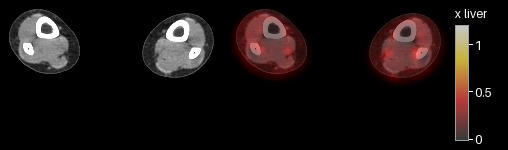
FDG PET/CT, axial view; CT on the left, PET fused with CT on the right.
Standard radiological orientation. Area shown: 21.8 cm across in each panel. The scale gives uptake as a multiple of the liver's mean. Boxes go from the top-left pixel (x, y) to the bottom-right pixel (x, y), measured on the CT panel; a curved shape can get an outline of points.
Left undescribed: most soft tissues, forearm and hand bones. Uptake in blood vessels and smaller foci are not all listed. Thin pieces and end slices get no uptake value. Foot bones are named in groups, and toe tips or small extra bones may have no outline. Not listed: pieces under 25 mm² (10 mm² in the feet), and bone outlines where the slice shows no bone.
Lower legs.
| Structure | Location | Uptake |
|---|---|---|
| left fibula | (189, 47) to (200, 58) | - |
| right fibula | (23, 42) to (33, 54) | - |
| left tibia | (166, 20) to (189, 41) | mean uptake 0.1 times the liver's |
| right tibia | (35, 16) to (58, 38) | mean uptake 0.1 times the liver's |